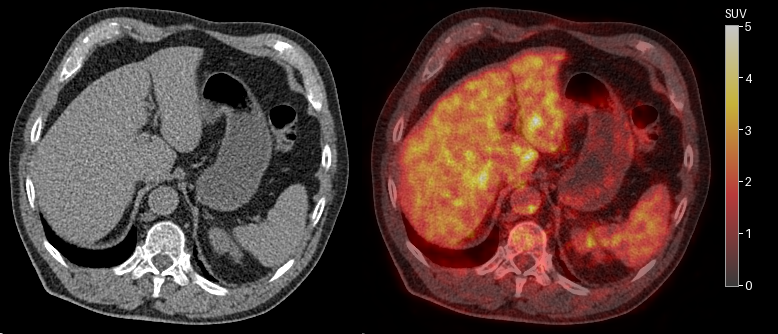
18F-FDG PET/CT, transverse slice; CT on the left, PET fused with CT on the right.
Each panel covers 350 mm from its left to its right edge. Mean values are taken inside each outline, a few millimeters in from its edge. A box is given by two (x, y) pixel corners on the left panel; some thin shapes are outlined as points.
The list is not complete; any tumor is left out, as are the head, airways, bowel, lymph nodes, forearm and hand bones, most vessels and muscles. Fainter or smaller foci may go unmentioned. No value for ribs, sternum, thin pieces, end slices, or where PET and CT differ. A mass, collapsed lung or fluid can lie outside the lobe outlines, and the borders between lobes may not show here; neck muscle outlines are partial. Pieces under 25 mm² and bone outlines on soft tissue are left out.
Lower chest and upper abdomen.
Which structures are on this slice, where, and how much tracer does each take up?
Left kidney, (209, 228)-(237, 256), SUVmean 1.9. Liver, (34, 46)-(204, 242), SUVmean 2.5. The left lower lobe is at (198, 262)-(213, 279). The right lower lobe is at outline (43, 222) (63, 242) (77, 248) (113, 248) (128, 236) (132, 228) (136, 239) (130, 255) (119, 264) (86, 267) (75, 264) (51, 244), SUVmean 1.0. Spleen, (232, 185)-(307, 267), SUVmean 2.0. The stomach is at (195, 71)-(271, 211), SUVmean 1.0. The aorta is at (148, 186)-(177, 214), SUVmean 1.8. Inferior vena cava: (132, 168)-(148, 181). The portal and splenic vein is at (137, 132)-(150, 142). Left deep back muscles (162, 280)-(227, 311): SUVmean 0.7. Right deep back muscles (83, 276)-(151, 302): SUVmean 0.7. The vertebrae (parts of two levels) are at (132, 222)-(187, 285) and (154, 277)-(164, 295), SUVmean 2.0. The right ribs are at (61, 52)-(80, 80) and (32, 119)-(40, 142) and (27, 180)-(34, 206) and (47, 243)-(65, 264) and (113, 248)-(141, 273). Left ribs: (312, 101)-(320, 110) and (322, 146)-(329, 169) and (311, 198)-(324, 225) and (183, 256)-(189, 272) and (269, 261)-(291, 280) and (191, 275)-(225, 294).